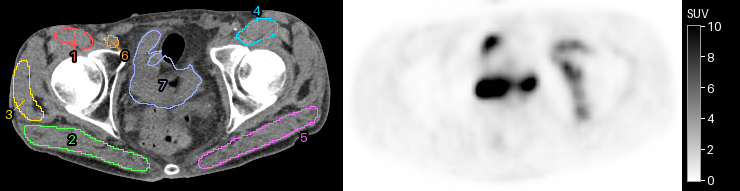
[18F]FDG PET/CT, axial slice; CT on the left, PET in inverted gray scale on the right.
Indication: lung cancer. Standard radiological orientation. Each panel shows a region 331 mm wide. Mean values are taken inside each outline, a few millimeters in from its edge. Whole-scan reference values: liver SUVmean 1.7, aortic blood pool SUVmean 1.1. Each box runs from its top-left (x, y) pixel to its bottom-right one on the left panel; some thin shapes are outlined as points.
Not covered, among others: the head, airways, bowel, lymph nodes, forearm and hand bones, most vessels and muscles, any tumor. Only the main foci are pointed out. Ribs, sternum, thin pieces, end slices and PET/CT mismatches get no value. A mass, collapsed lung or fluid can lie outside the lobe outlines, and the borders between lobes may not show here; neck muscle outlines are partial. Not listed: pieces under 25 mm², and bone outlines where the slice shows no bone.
Pelvic level.
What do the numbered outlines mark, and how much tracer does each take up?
1: right iliopsoas, SUVmean about 0.7
2: right gluteus maximus, SUVmean about 0.5
3: right gluteus medius, SUVmean about 0.6
4: left iliopsoas, SUVmean about 0.6
5: left gluteus maximus, SUVmean about 0.6
6: right external iliac or femoral vein
7: urinary bladder, peak over SUV 10, where the scale ends
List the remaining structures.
Left external iliac or femoral artery: (231, 21) to (240, 30)
Right external iliac or femoral artery: (97, 32) to (106, 40)
Left external iliac or femoral vein: (219, 25) to (230, 36)
Left gluteus medius: (298, 58) to (321, 107); SUVmean about 0.7
Left gluteus minimus: (285, 43) to (307, 99); SUVmean about 0.8
Right gluteus minimus: outline (36, 81) (40, 81) (47, 96) (60, 109) (58, 113) (48, 110) (37, 99) (34, 93) (34, 83)
Left hip bone around the acetabulum: outline (225, 45) (242, 45) (248, 50) (244, 61) (234, 68) (237, 83) (276, 96) (270, 106) (245, 119) (231, 132) (228, 129) (231, 105) (225, 79) (209, 52) (211, 48); SUVmean about 0.8 away from the foci
Right hip bone around the acetabulum: (66, 50) to (125, 135); SUVmean about 0.5
Coccyx or lowest sacrum: (165, 163) to (178, 173)
Left femur: (237, 48) to (285, 96); SUVmean about 0.5
Right femur: (51, 55) to (101, 106); SUVmean about 0.3
On PET there is increased uptake at (131, 72) to (195, 100) and (138, 34) to (158, 55), in or next to the urinary bladder (highest among them: peak over SUV 10, where the scale ends).
There is a focus of increased uptake in the left hip bone around the acetabulum (peak SUV 8.9 in this picture), at (216, 60) to (238, 98). Focal uptake at the edge of the left hip bone around the acetabulum, at (212, 41) to (240, 52): peak SUV 5.9 in this picture. A focus of increased uptake lies in the left hip bone, at (233, 104) to (243, 117); peak SUV 5.5 in this picture.